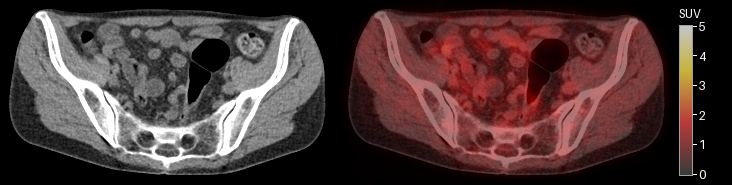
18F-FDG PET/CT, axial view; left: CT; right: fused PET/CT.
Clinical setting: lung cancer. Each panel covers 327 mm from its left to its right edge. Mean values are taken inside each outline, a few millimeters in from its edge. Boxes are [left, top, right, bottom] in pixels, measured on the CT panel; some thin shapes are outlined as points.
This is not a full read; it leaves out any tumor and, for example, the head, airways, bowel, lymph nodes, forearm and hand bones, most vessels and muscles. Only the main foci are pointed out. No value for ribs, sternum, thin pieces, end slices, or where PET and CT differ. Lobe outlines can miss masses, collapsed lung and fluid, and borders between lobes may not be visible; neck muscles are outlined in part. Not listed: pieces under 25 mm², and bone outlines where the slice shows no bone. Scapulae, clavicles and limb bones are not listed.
Pelvis.
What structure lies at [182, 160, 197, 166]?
Left deep back muscles.
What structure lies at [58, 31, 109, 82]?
Right iliopsoas, SUVmean about 0.9.
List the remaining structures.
Left iliac vein: [222, 80, 234, 93]
Left gluteus medius: outline 307,40 314,45 320,63 317,82 311,92 252,129 250,125 262,103 301,73; SUVmean about 0.9
Left iliac artery: [224, 70, 228, 76]
Right iliac artery: [112, 63, 118, 72]
Sacrum: outline 107,95 115,99 125,113 143,124 159,128 189,127 210,118 225,104 232,104 232,109 221,122 222,140 218,153 213,157 183,158 166,167 161,160 141,153 128,153 117,146 114,140 116,115; SUVmean about 0.9
Left iliopsoas: [229, 26, 283, 90]; SUVmean about 0.9
Right iliac vein: [109, 74, 118, 84]
Left hip bone: outline 292,18 299,21 288,42 284,75 262,96 238,146 220,155 223,127 234,109 233,102 246,90 267,81 276,71 286,25; SUVmean about 1.0
Right deep back muscles: [132, 156, 160, 166]
Left gluteus minimus: outline 295,30 303,34 300,65 291,79 273,90 289,64 290,40; SUVmean about 0.9
Right gluteus maximus: outline 36,97 47,100 62,113 94,131 114,147 121,158 48,126 36,110; SUVmean about 0.7
Right gluteus minimus: outline 36,26 40,26 43,33 47,58 67,85 53,79 42,67 35,49; SUVmean about 0.8
Left gluteus maximus: outline 287,114 292,116 292,127 286,135 232,158 253,133; SUVmean about 0.7
Right gluteus medius: outline 24,37 32,40 35,59 47,78 80,103 86,118 73,115 33,89 22,72 19,59; SUVmean about 0.9
Right hip bone: outline 41,10 46,12 52,24 67,69 92,82 103,93 113,116 113,143 99,134 76,90 54,67 44,24 36,17; SUVmean about 0.8